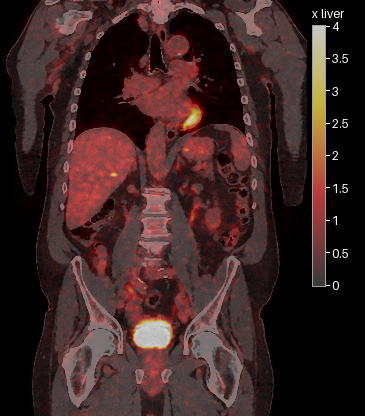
[18F]FDG PET/CT, coronal reformat; PET fused with CT.
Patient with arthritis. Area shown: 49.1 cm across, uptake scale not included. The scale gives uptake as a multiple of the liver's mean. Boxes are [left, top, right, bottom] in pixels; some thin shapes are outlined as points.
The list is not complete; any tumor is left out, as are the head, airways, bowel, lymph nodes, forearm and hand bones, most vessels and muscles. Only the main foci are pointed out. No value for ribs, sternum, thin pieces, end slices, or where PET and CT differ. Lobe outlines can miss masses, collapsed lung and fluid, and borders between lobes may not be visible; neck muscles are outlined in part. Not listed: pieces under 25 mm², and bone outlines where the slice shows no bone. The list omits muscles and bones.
The plane lies in the middle of the trunk.
Outlined structures:
- Left adrenal: [176, 155, 184, 169]
- Right adrenal: [128, 159, 136, 173]
- Bladder: [133, 322, 169, 346]; peak above the display maximum of 4 x liver
- Left kidney: [205, 207, 219, 226]
- Liver: [65, 127, 134, 229]; here 1.0 times the whole liver's mean
- Lower lobe of the left lung: [195, 114, 244, 131] and [180, 131, 186, 134]
- Lower lobe of the right lung: [75, 105, 153, 148]; about 0.2 x liver
- Middle lobe of the right lung: [77, 90, 131, 116]; about 0.2 x liver
- Upper lobe of the left lung: [170, 11, 242, 119]; about 0.2 x liver
- Upper lobe of the right lung: [80, 12, 147, 95]; about 0.1 x liver
- Pancreas: [200, 162, 214, 178]; about 0.7 x liver
- Spleen: [215, 125, 249, 169]; about 0.7 x liver
- Stomach with its contents: [182, 136, 214, 159]; about 1.1 x liver
- Heart muscle: [186, 112, 197, 125]; peak above the display maximum of 4 x liver
- Left atrium: [142, 87, 183, 115]; about 0.8 x liver
- Aorta: [145, 121, 165, 179] and [167, 35, 188, 53]; about 0.7 x liver
- Left iliac artery: [159, 267, 175, 278] and [182, 307, 188, 313]; about 0.9 x liver
- Right iliac artery: [131, 277, 142, 291] and [118, 290, 127, 298]; about 0.8 x liver
- Left iliac vein: [146, 266, 161, 278]
- Left external iliac vein: [178, 310, 187, 321]
- Right iliac vein: [131, 259, 139, 276] and [117, 300, 123, 308]; about 0.8 x liver
- Portal or splenic vein: [192, 162, 200, 169]
- Pulmonary artery: [129, 77, 156, 93] and [171, 62, 189, 75]; about 0.8 x liver